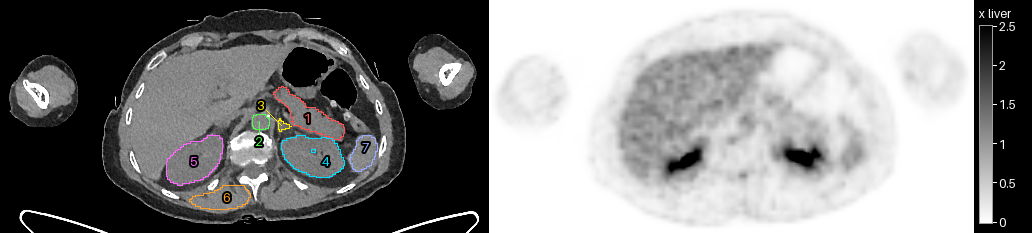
FDG PET/CT, transverse slice; CT on the left, PET in inverted gray scale on the right.
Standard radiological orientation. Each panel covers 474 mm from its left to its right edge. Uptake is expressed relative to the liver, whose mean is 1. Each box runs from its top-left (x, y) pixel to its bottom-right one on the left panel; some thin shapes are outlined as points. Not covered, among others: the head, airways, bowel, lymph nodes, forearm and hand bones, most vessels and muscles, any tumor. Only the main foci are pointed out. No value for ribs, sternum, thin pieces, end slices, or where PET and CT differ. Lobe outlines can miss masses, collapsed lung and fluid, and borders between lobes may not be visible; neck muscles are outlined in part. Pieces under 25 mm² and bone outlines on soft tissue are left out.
Abdomen.
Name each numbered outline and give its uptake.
1: pancreas, mean uptake 0.7 times the liver's
2: aorta, mean uptake 0.9 times the liver's
3: left adrenal gland
4: left kidney, mean uptake 1.8 times the liver's
5: right kidney, mean uptake 1.8 times the liver's
6: right deep back muscles, mean uptake 0.2 times the liver's
7: spleen, mean uptake 0.9 times the liver's
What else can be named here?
Right adrenal gland: (215, 123) to (228, 131)
Liver: (130, 44) to (292, 177); mean uptake on this slice 1.0 times the whole liver's mean
Stomach: (278, 43) to (335, 96); mean uptake 0.2 times the liver's
Inferior vena cava: (215, 111) to (237, 125)
Portal and splenic vein: (209, 89) to (225, 105) and (284, 108) to (291, 120)
Left deep back muscles: (260, 181) to (319, 208); mean uptake 0.2 times the liver's
Left humerus: (439, 61) to (461, 85); mean uptake 0.1 times the liver's
Right humerus: (23, 78) to (48, 108); mean uptake 0.1 times the liver's
Vertebrae (parts of two levels): (230, 132) to (271, 163) and (238, 175) to (268, 200)
Right ribs: (148, 53) to (165, 67) and (135, 84) to (144, 97) and (126, 108) to (131, 123) and (129, 152) to (139, 172) and (208, 179) to (217, 189) and (161, 190) to (177, 198)
Left ribs: (340, 47) to (345, 54) and (360, 75) to (368, 87) and (375, 101) to (381, 114) and (379, 136) to (385, 155) and (294, 179) to (307, 189) and (337, 184) to (354, 192)
Increased uptake in or close to the left kidney lies at (296, 148) to (331, 167); peak over 2.5 x liver, where the scale ends. On PET there is increased uptake at (179, 149) to (211, 172), in or next to the right kidney (peak over 2.5 x liver, where the scale ends).